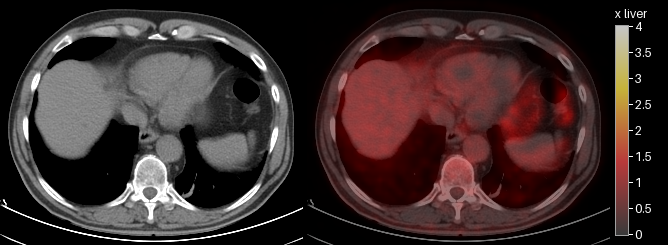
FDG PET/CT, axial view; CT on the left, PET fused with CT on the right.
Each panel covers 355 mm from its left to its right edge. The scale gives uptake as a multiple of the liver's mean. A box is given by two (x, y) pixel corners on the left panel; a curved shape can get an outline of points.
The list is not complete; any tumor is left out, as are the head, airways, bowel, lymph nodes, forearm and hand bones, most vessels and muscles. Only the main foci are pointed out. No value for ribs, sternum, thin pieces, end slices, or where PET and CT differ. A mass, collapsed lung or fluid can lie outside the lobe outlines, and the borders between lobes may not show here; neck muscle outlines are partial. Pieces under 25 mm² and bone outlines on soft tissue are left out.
Lower chest and upper abdomen.
Outlined structures:
- Liver: (34, 59)-(115, 157); mean uptake on this slice 0.9 times the whole liver's mean
- Lower lobe of the left lung: (175, 126)-(261, 207); about 0.5 x liver
- Lower lobe of the right lung: (29, 117)-(137, 204) and (33, 96)-(35, 104); about 0.5 x liver
- Middle lobe of the right lung: (50, 37)-(112, 65); about 0.3 x liver
- Upper lobe of the left lung: outline (218, 42) (251, 60) (258, 73) (253, 75) (247, 68) (234, 65) (231, 59) (221, 54)
- Spleen: (198, 133)-(247, 167); about 0.6 x liver
- Heart muscle: (161, 58)-(214, 123); about 0.7 x liver
- Right atrium: (125, 88)-(144, 106)
- Left ventricle: (191, 64)-(208, 88)
- Right ventricle: (132, 53)-(191, 102); about 0.6 x liver
- Aorta: (156, 135)-(182, 161); about 0.7 x liver
- IVC: (122, 104)-(146, 126)
- Left paraspinal muscles: (155, 207)-(200, 224); about 0.3 x liver
- Right paraspinal muscles: (99, 204)-(146, 222); about 0.3 x liver
- Sternum: (151, 35)-(160, 37)
- Vertebrae (parts of two levels): (131, 156)-(173, 209) and (145, 204)-(155, 218); about 0.9 x liver
- Right ribs: (53, 37)-(70, 52) and (32, 73)-(39, 91) and (23, 118)-(28, 141) and (40, 179)-(73, 208) and (102, 184)-(132, 208)
- Left ribs: (251, 55)-(266, 71) and (272, 86)-(278, 102) and (270, 128)-(277, 151) and (225, 185)-(259, 210) and (167, 185)-(194, 209)